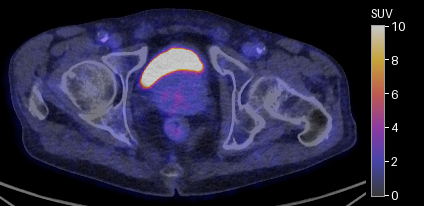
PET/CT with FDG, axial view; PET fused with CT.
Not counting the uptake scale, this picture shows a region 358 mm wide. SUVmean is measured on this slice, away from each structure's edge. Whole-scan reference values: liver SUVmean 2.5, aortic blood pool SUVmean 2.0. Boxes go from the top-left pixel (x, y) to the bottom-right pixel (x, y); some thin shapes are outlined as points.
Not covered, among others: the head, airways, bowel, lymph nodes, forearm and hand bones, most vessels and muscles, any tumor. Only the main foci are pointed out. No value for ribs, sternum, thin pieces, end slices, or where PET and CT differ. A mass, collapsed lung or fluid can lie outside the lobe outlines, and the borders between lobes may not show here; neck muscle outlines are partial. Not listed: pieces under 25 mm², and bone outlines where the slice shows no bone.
Pelvic level.
On this slice:
- Urinary bladder: (143, 42) to (208, 88); peak over SUV 10, where the scale ends
- Left femoral artery: (256, 42) to (266, 54)
- Right femoral artery: (97, 31) to (107, 41)
- Left femoral vein: (242, 42) to (255, 55)
- Right external iliac or femoral vein: (108, 33) to (121, 46)
- Left gluteus maximus: (194, 145) to (309, 178); SUVmean about 0.8
- Right gluteus maximus: outline (33, 121) (54, 124) (93, 144) (133, 158) (146, 165) (149, 173) (140, 178) (101, 163) (52, 152) (39, 140); SUVmean about 0.8
- Right gluteus medius: (14, 60) to (34, 101); SUVmean about 0.8
- Left iliopsoas: (268, 52) to (302, 86); SUVmean about 0.8
- Right iliopsoas: (68, 36) to (97, 52); SUVmean about 0.9
- Left acetabulum, superior pubic ramus and ischium: outline (210, 46) (217, 47) (251, 72) (240, 99) (243, 104) (249, 103) (256, 109) (265, 123) (240, 149) (224, 149) (222, 146) (231, 126) (233, 85) (227, 74) (221, 74) (213, 66) (208, 52); SUVmean about 1.0
- Right acetabulum, superior pubic ramus and ischium: outline (144, 47) (147, 51) (143, 64) (127, 80) (124, 111) (132, 139) (125, 143) (108, 131) (89, 124) (80, 115) (100, 109) (113, 96) (115, 83) (101, 57) (115, 52) (134, 52); SUVmean about 1.1
- Coccyx or lowest sacrum: (167, 170) to (177, 176)
- Left femur: (249, 75) to (331, 146); SUVmean about 0.6
- Right femur: (58, 60) to (116, 113) and (29, 84) to (45, 118); SUVmean about 0.6